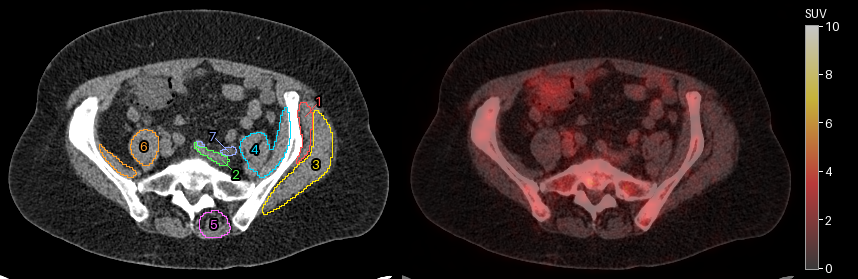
PET/CT with FDG, axial view; left: CT; right: fused PET/CT.
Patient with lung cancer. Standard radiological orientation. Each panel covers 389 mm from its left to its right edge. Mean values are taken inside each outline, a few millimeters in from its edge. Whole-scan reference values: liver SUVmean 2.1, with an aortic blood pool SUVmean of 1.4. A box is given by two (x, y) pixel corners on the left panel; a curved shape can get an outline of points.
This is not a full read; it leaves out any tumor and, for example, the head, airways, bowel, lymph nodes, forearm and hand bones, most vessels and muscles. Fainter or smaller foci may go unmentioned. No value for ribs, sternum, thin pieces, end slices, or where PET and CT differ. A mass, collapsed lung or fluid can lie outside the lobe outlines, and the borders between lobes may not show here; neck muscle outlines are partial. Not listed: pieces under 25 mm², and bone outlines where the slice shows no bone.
The slice passes through the pelvis.
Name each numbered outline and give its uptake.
1: left gluteus minimus, SUVmean about 0.8
2: left iliac vein
3: left gluteus medius, SUVmean about 0.8
4: left iliopsoas, SUVmean about 0.9
5: left deep back muscles, SUVmean about 0.7
6: right psoas and iliacus, SUVmean about 1.0
7: left iliac artery
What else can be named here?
Right iliac artery: (160, 132)-(169, 143)
Right iliac vein: (160, 142)-(172, 157)
Right deep back muscles: (150, 206)-(187, 235); SUVmean about 0.7
Right gluteus medius: outline (68, 149) (76, 150) (109, 179) (121, 193) (126, 206) (117, 205) (82, 180) (68, 160); SUVmean about 0.8
Left ilium: outline (287, 92) (298, 95) (296, 121) (301, 148) (270, 187) (249, 225) (242, 231) (234, 225) (233, 216) (251, 197) (256, 186) (276, 171) (290, 145); SUVmean about 2.5
Right ilium: outline (90, 96) (98, 98) (93, 118) (96, 149) (119, 175) (135, 184) (136, 198) (147, 209) (147, 217) (139, 222) (131, 215) (127, 199) (119, 187) (71, 141) (70, 126) (74, 113); SUVmean about 2.3
Sacrum: (137, 159)-(253, 218); SUVmean about 2.7